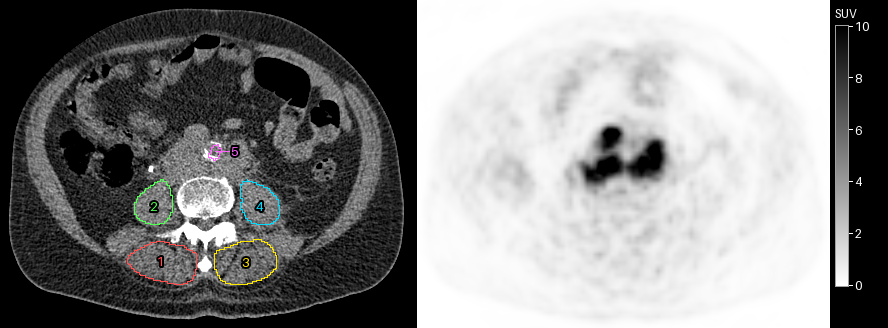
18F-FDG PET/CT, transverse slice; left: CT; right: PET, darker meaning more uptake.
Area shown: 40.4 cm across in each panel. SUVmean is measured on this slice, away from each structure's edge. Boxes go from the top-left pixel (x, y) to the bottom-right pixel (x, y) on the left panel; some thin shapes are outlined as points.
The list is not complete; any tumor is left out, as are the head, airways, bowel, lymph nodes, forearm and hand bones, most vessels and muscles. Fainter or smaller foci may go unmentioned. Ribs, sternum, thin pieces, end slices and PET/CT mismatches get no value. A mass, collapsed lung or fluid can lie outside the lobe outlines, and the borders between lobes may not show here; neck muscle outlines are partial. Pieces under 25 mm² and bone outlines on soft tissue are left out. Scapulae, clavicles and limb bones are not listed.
Abdomen.
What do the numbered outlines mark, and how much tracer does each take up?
1: right deep back muscles, SUVmean 0.9
2: right psoas, SUVmean 1.1
3: left deep back muscles, SUVmean 0.9
4: left psoas, SUVmean 0.9
5: aorta
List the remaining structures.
Right iliac artery: (202, 144) to (209, 152)
Vertebrae (parts of two levels): (177, 177) to (234, 219) and (169, 223) to (236, 245) and (217, 238) to (220, 245) and (198, 258) to (210, 269); SUVmean 1.8
There is also increased uptake at (162, 125) to (250, 191) (peak above SUV 10, the top of the scale).